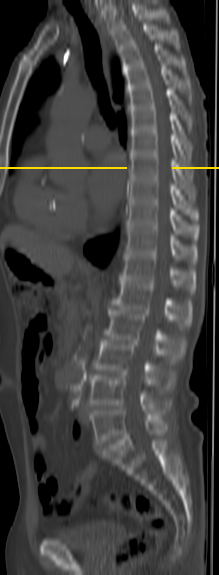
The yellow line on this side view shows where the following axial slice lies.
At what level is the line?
The line runs through the body of T8.
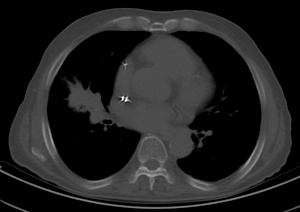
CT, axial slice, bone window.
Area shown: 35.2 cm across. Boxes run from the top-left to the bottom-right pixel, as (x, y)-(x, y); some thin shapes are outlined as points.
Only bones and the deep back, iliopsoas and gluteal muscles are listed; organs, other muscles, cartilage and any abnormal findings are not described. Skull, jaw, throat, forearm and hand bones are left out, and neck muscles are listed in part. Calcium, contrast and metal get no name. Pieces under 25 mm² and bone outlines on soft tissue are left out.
Anatomy:
- Part of T7: (150, 177)-(154, 188)
- T8 vertebra: (128, 136)-(174, 183)
- Left 6th rib: (250, 66)-(264, 102)
- Left 7th rib: outline (263, 140) (263, 145) (256, 161) (237, 180) (240, 170) (251, 156) (257, 143)
- Left 8th rib: (186, 177)-(210, 190)
- Right 6th rib: (46, 51)-(65, 85)
- Right 7th rib: (42, 121)-(56, 159)
- Right 8th rib: (86, 177)-(113, 188)
- Sternum: (147, 22)-(167, 30)
- Right scapula: (32, 148)-(44, 159)
- Left deep back muscles: (155, 179)-(185, 193)
- Right deep back muscles: (117, 177)-(147, 192)